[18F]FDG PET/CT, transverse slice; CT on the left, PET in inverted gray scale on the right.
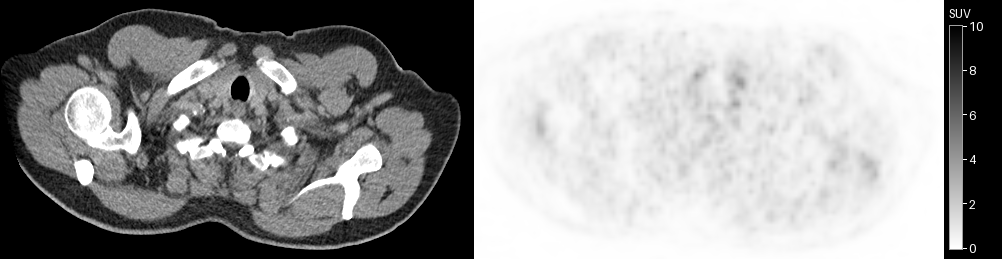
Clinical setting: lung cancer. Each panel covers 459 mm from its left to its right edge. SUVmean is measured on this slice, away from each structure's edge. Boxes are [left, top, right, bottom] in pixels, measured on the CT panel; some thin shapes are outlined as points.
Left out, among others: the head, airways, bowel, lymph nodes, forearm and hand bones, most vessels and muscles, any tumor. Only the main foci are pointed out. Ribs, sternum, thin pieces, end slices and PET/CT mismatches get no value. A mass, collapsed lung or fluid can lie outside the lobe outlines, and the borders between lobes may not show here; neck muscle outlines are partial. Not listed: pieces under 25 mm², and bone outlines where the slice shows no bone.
The slice passes through the thoracic inlet.
Left thyroid lobe at [250, 85, 266, 107]. Right thyroid lobe: [217, 76, 233, 106]. Left deep back muscles, [233, 163, 260, 196], SUVmean about 1.2. The right deep back muscles are at [193, 158, 221, 188], SUVmean about 1.2. Left clavicle, [259, 59, 297, 92], SUVmean about 1.2. Right clavicle, [167, 60, 219, 94], SUVmean about 1.2. The right humerus is at [65, 87, 111, 140], SUVmean about 0.5. Left scapula, outline 369,144 378,151 381,164 378,169 358,176 359,195 351,216 346,219 342,216 343,188 334,183 314,185 332,178 341,164, SUVmean about 1.4. Right scapula [84, 112, 140, 153] and [74, 160, 93, 184]: SUVmean about 0.8. Vertebrae (parts of two levels), [217, 120, 250, 142] and [191, 140, 225, 159] and [240, 146, 268, 169], SUVmean about 1.4. Right ribs at [174, 115, 188, 129] and [177, 138, 202, 152]. The left ribs are at [281, 127, 296, 145] and [263, 151, 283, 165].
A focus of increased uptake lies in the lower neck, left of the midline, next to the left clavicle and the left thyroid lobe, at [262, 77, 269, 87]; peak SUV 4.0 in this picture.